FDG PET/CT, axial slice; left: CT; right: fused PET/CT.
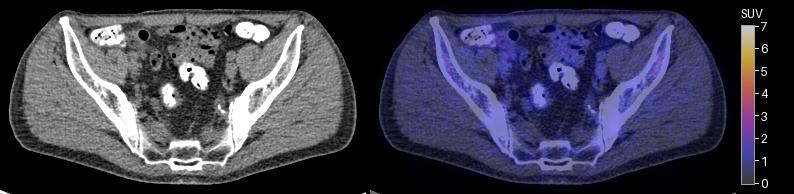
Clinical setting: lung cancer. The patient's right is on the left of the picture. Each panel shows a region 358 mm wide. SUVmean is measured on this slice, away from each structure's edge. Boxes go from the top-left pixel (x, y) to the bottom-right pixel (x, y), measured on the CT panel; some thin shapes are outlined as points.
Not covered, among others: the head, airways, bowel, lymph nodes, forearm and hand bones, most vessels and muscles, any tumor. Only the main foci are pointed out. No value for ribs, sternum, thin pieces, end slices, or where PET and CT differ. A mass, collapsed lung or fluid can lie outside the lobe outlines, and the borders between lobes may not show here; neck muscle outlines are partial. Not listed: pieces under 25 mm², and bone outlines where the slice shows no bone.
Pelvic level.
On this slice:
- Left iliac artery: (227, 50) to (234, 60)
- Right iliac artery: (129, 51) to (135, 60)
- Left iliac vein: (226, 62) to (237, 76)
- Right iliac vein: (129, 61) to (139, 73)
- Left gluteus maximus: outline (332, 110) (336, 120) (325, 137) (303, 146) (269, 153) (242, 167) (230, 166) (236, 154) (266, 134) (291, 130); SUVmean about 0.5
- Right gluteus maximus: outline (30, 108) (105, 134) (129, 148) (145, 169) (130, 169) (89, 150) (46, 140) (33, 129); SUVmean about 0.6
- Left gluteus medius: (264, 41) to (337, 126); SUVmean about 0.7
- Right gluteus medius: (26, 41) to (105, 124); SUVmean about 0.7
- Left gluteus minimus: outline (306, 33) (319, 37) (311, 72) (302, 86) (277, 103) (275, 97) (300, 66); SUVmean about 0.7
- Right gluteus minimus: outline (55, 30) (60, 33) (69, 70) (94, 104) (76, 95) (59, 75) (50, 47) (50, 36); SUVmean about 0.7
- Left iliopsoas: (235, 21) to (294, 80); SUVmean about 0.8
- Right iliopsoas: (78, 34) to (126, 83); SUVmean about 0.8
- Left ilium: outline (300, 25) (303, 27) (296, 70) (235, 149) (232, 123) (235, 102) (247, 85) (259, 81) (273, 69) (290, 34); SUVmean about 1.3
- Right ilium: outline (61, 17) (68, 17) (68, 24) (89, 67) (104, 81) (119, 88) (131, 105) (137, 130) (137, 143) (131, 147) (70, 69) (66, 37) (63, 25) (59, 23); SUVmean about 1.2
- Sacrum: (138, 125) to (232, 169); SUVmean about 0.9